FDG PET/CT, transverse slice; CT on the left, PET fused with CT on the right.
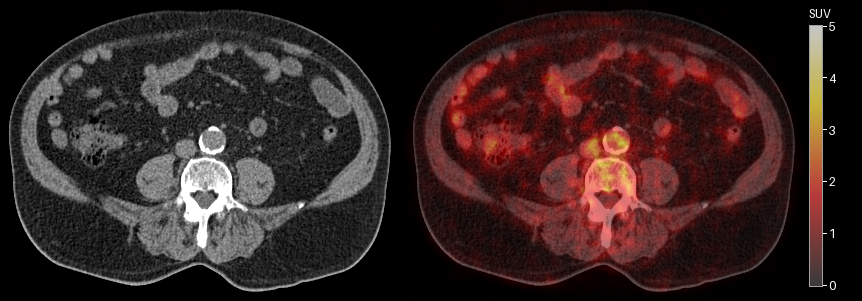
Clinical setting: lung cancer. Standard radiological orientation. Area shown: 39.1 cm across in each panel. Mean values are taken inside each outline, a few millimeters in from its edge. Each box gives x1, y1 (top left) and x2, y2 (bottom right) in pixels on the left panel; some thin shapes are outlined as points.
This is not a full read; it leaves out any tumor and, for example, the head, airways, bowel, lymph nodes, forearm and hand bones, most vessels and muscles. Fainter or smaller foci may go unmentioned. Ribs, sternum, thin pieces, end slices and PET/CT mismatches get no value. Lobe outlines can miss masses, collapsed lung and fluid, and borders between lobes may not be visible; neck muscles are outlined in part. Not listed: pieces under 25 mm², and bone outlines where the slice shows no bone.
The slice passes through the abdomen.
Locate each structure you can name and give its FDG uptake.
Aorta x1=199 y1=128 x2=226 y2=151: mean SUV 2.6. IVC x1=176 y1=140 x2=196 y2=157: mean SUV 2.5. The left paraspinal muscles are at x1=210 y1=214 x2=266 y2=261, mean SUV 1.0. Right paraspinal muscles x1=139 y1=211 x2=195 y2=258: mean SUV 0.9. Left psoas muscle, x1=237 y1=158 x2=272 y2=202, mean SUV 1.0. Right psoas muscle, x1=140 y1=155 x2=175 y2=197, mean SUV 0.9. The left iliac bone is at x1=294 y1=202 x2=303 y2=208. The vertebrae (parts of two levels) are at outline 199,158 213,158 226,166 230,174 230,196 246,208 227,208 224,205 221,210 213,211 207,217 204,245 197,244 199,222 194,214 187,210 186,202 176,201 182,191 182,172 191,160 and x1=187 y1=212 x2=193 y2=219, mean SUV 2.3.